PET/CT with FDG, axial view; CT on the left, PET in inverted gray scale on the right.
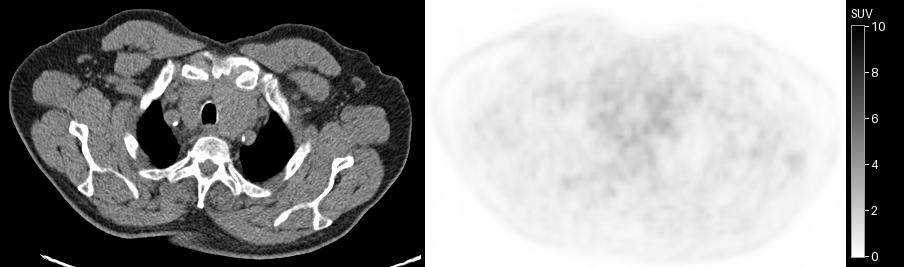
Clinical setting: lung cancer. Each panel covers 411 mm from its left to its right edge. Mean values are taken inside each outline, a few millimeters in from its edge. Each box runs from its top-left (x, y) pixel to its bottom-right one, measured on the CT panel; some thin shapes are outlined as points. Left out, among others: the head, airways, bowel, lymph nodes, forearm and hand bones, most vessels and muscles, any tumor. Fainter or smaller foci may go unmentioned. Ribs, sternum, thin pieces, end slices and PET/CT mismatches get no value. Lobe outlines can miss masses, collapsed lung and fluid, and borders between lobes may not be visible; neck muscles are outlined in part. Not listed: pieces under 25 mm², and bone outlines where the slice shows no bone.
Level of the thoracic inlet.
| Structure | Location | Uptake |
|---|---|---|
| left upper lobe | (241, 115) to (291, 180) | SUVmean about 0.6 |
| right upper lobe | (138, 103) to (178, 166) | SUVmean about 0.8 |
| left thyroid lobe | (212, 88) to (234, 123) | SUVmean about 2.2 |
| right thyroid lobe | (184, 105) to (199, 126) | - |
| left deep back muscles | (207, 184) to (240, 212) | SUVmean about 0.9 |
| right deep back muscles | (162, 178) to (197, 206) | SUVmean about 1.2 |
| left clavicle | (235, 70) to (258, 89) | SUVmean about 1.8 |
| right clavicle | (180, 62) to (209, 79) | SUVmean about 1.2 |
| left scapula | outline (345, 156) (352, 158) (352, 164) (336, 174) (331, 189) (317, 207) (321, 216) (330, 221) (328, 225) (314, 228) (314, 213) (310, 207) (294, 209) (285, 220) (275, 224) (284, 211) (304, 201) (311, 202) (321, 194) (328, 185) (334, 159) | SUVmean about 1.0 |
| right scapula | outline (72, 121) (87, 127) (88, 149) (98, 166) (102, 169) (108, 165) (130, 181) (136, 195) (124, 181) (119, 184) (102, 171) (92, 173) (93, 191) (90, 195) (78, 188) (87, 179) (90, 169) (80, 140) (69, 130) | SUVmean about 1.0 |
| sternum | (200, 54) to (250, 76) | - |
| vertebrae (parts of two levels) | (192, 136) to (228, 162) and (170, 160) to (198, 182) and (215, 164) to (238, 194) and (195, 173) to (217, 206) | SUVmean about 1.9 |
| right ribs | outline (170, 64) (171, 78) (158, 97) (143, 111) (143, 100) (152, 79) and (125, 136) to (138, 155) and outline (189, 152) (190, 159) (186, 164) (164, 176) (151, 178) (140, 173) (142, 170) (168, 169) (183, 160) | - |
| left ribs | (264, 74) to (288, 124) and (284, 147) to (308, 177) and outline (229, 160) (235, 171) (247, 183) (269, 193) (265, 196) (250, 195) (241, 190) (228, 170) | - |